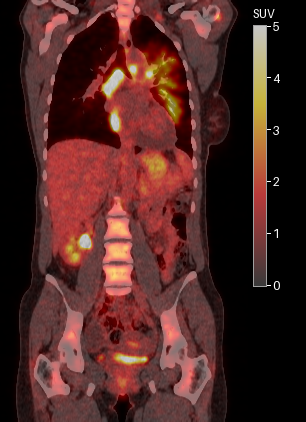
PET/CT with FDG, coronal slice; fused image.
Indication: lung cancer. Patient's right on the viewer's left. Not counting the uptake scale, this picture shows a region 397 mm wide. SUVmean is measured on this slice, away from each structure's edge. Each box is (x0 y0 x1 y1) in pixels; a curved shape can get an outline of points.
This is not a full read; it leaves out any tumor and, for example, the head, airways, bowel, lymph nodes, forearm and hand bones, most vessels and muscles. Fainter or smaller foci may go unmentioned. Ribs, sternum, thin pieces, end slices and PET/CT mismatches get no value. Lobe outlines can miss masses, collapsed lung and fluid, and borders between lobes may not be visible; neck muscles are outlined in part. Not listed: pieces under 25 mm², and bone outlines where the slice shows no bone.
The plane lies in the middle of the trunk.
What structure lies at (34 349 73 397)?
Right femur, SUVmean 0.8.
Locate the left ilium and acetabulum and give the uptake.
Outline 190,272 196,272 196,277 186,284 179,293 175,308 179,331 186,344 170,351 170,357 174,362 172,367 161,368 160,358 164,340 161,317 165,311 171,308 183,281; SUVmean 1.2.
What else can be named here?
Left atrium: (108 92 145 121); SUVmean 1.2, below the liver
Right upper lobe: (55 13 117 80); SUVmean 0.4, well below the liver
Right iliopsoas: (57 219 103 310); SUVmean 0.6
Right lower lobe: (47 77 119 147); SUVmean 0.5, well below the liver
Left adrenal gland: (137 174 142 192)
Left gluteus medius: (181 279 212 352); SUVmean 0.5
Right clavicle: (52 0 76 14); SUVmean 0.7
Right scapula: outline 63,11 66,15 65,22 59,23 51,30 48,46 45,52 40,53 40,41 44,37 47,21 and (32 0 47 5); SUVmean 1.3
Pulmonary artery: (135 68 147 80) and (96 83 100 85)
Right inferior pubic (ischiopubic) ramus: (87 383 95 395)
Left upper lobe: (130 17 176 63) and (163 58 189 121) and (151 86 166 110) and (154 69 162 83); SUVmean 0.7 outside the focus, below the liver
Left ventricle: (146 120 164 138); SUVmean 1.4, similar to the liver
Left clavicle: (168 2 182 12)
Right gluteus medius: (31 281 59 357); SUVmean 0.6
Vertebrae (parts of 7 levels): (117 0 134 5) and (115 6 132 16) and (118 17 129 27) and (108 206 123 213) and (104 218 130 237) and (103 242 132 262) and (103 264 131 284); SUVmean 2.5
Pancreas: (143 182 171 202); SUVmean 1.5, similar to the liver
Left ribs: (155 23 163 31) and (174 41 179 50) and (183 60 187 70) and (186 81 190 89) and (188 99 192 108) and (191 120 194 128) and (191 137 195 149) and (193 156 195 166) and (194 178 196 185) and (191 201 194 211)
Sacrum: (106 287 129 293); SUVmean 1.7
Right ilium and acetabulum: outline 46,274 50,274 54,279 68,305 81,315 81,329 79,330 79,350 81,351 83,364 81,370 74,370 68,367 68,362 72,356 67,350 62,350 58,346 68,315 66,314 61,294 53,284 46,280; SUVmean 1.1
Liver: (47 141 114 252); SUVmean 1.6
Left femur: (169 343 210 404); SUVmean 0.8
Stomach: (137 150 173 190); SUVmean 2.4, above the liver
Left iliac vein: (132 283 147 310); SUVmean 1.1, below the liver
Spleen: (174 148 190 179); SUVmean 1.8, similar to the liver
Right ribs: (108 4 114 8) and (87 13 100 25) and (66 36 73 42) and (57 54 60 63) and (51 75 53 83) and (48 94 51 104) and (44 114 47 121) and (44 129 47 140) and (43 148 45 158) and (42 169 45 179) and (44 195 46 203)
Right adrenal gland: (99 197 103 205)
Left lower lobe: (175 118 192 157) and (135 146 140 151); SUVmean 0.6, well below the liver
Left iliopsoas: outline 133,221 136,221 140,232 143,234 143,239 156,264 159,292 162,293 175,279 181,279 178,290 173,294 169,305 159,312 150,298 144,293 136,277 132,252 134,241 132,235; SUVmean 0.5
Left gluteus minimus: outline 177,308 181,309 185,327 195,345 195,352 191,350 186,342 179,319 177,318; SUVmean 0.7
Left inferior pubic (ischiopubic) ramus: (147 381 154 393)
Inferior vena cava: (101 158 111 198)
Aorta: (120 137 135 203) and (129 51 145 65); SUVmean 1.4, similar to the liver
Myocardium: (141 109 171 136); SUVmean 1.2, below the liver
Right gluteus minimus: outline 61,308 65,309 63,333 53,352 45,353 49,350 56,335; SUVmean 0.6
Left scapula: (180 9 210 38); SUVmean 0.9
Left humerus: (202 2 218 23); SUVmean 0.6
Right kidney: (59 223 84 265); SUVmean 2.3, above the liver
On PET there is increased uptake at (79 234 90 247), in or next to the right kidney (peak above SUV 5, the top of the scale).
Focal uptake in the chest, near the midline, at (101 68 124 97): peak above SUV 5, the top of the scale. Focal uptake in the chest, near the midline, next to the right lower lobe and the left atrium, at (108 113 120 132): peak above SUV 5, the top of the scale. A focus of increased uptake lies in the chest, left of the midline, next to the aorta and the pulmonary artery, at (127 64 135 74); peak above SUV 5, the top of the scale. Increased uptake in the left lung field, in or next to the left upper lobe covers (146 58 180 123) (peak above SUV 5, the top of the scale). Focal uptake at the edge of the left upper lobe, at (161 53 164 55): peak SUV 2.7 in this picture.
There is increased uptake at (118 356 145 361) (peak above SUV 5, the top of the scale).